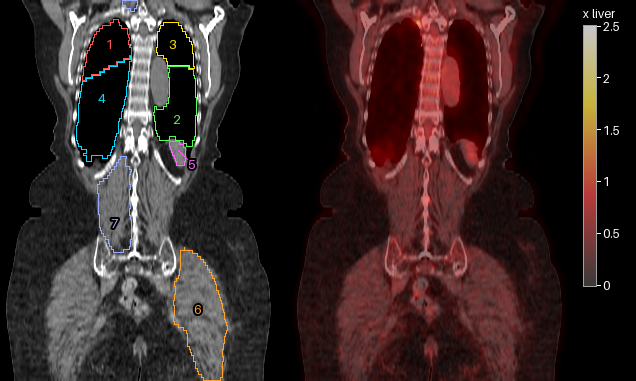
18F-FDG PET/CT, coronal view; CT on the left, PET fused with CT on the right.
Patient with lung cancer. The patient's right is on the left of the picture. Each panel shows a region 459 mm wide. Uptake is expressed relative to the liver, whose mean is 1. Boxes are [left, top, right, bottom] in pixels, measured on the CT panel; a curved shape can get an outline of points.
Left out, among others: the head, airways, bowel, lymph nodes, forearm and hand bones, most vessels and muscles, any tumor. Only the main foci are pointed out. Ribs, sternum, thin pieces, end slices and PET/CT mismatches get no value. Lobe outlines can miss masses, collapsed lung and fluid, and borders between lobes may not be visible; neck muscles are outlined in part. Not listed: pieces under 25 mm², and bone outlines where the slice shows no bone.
The plane lies in the back part of the trunk.
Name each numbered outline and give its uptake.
1: right upper lobe, mean uptake 0.3 times the liver's
2: left lower lobe, mean uptake 0.3 times the liver's
3: left upper lobe, mean uptake 0.3 times the liver's
4: right lower lobe, mean uptake 0.3 times the liver's
5: spleen
6: left gluteus maximus, mean uptake 0.3 times the liver's
7: right deep back muscles, mean uptake 0.4 times the liver's
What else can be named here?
Aorta: [150, 56, 168, 108]; mean uptake 0.8 times the liver's
Left deep back muscles: [139, 156, 171, 252] and [146, 0, 162, 15]; mean uptake 0.3 times the liver's
Right gluteus maximus: [49, 247, 100, 380]; mean uptake 0.3 times the liver's
Left ilium: [160, 237, 175, 274]; mean uptake 0.5 times the liver's
Right ilium: [94, 237, 109, 274]; mean uptake 0.5 times the liver's
Sacrum: [103, 247, 165, 277]; mean uptake 0.4 times the liver's
Left scapula: outline 216,6 219,6 219,8 222,9 223,15 222,18 220,19 220,21 217,21 216,24 214,25 214,27 212,28 212,30 209,31 207,37 208,52 209,53 210,86 208,91 208,96 206,96 206,91 208,90 209,86 209,81 208,80 208,53 207,52 205,37 204,34 202,33 202,31 200,30 199,25 208,25 209,22 211,22 212,19 215,18
Right scapula: outline 70,12 74,12 77,19 82,19 84,16 84,21 77,28 73,37 73,49 69,69 72,83 69,80 69,62 74,28 70,21
Vertebrae (parts of 17 levels): [138, 3, 147, 15] and [122, 6, 129, 15] and [158, 9, 164, 15] and [131, 16, 153, 21] and [132, 22, 138, 30] and [147, 22, 154, 30] and [134, 37, 152, 49] and [133, 50, 151, 61] and [131, 62, 148, 74] and [130, 75, 148, 86] and [129, 87, 148, 99] and [127, 100, 148, 115] and [127, 112, 147, 124] and [124, 128, 134, 149] and [138, 128, 148, 149] and [130, 150, 140, 165] and [143, 150, 148, 155] and [133, 169, 137, 183] and [131, 184, 137, 202] and [132, 200, 137, 214] and [133, 215, 137, 230] and [133, 234, 137, 243]; mean uptake 0.8 times the liver's
Right ribs: [106, 12, 112, 15] and [126, 22, 130, 27] and [90, 25, 97, 33] and [132, 34, 134, 40] and [84, 37, 89, 46] and [81, 53, 85, 58] and [78, 66, 81, 71] and [76, 75, 80, 83] and [75, 91, 78, 99] and [124, 109, 126, 118] and [73, 112, 75, 121] and [120, 128, 123, 133] and [72, 134, 74, 146] and outline 114,153 115,158 110,168 108,168 107,171 104,172 102,177 94,177 97,172 101,172 102,169 104,169 105,166 108,165 108,162 110,161 111,156 113,156 and [78, 159, 82, 168]
Left ribs: [156, 22, 161, 24] and [185, 25, 192, 33] and [153, 34, 155, 40] and [193, 41, 197, 46] and [195, 53, 199, 58] and [196, 66, 200, 74] and [197, 78, 200, 86] and [198, 94, 200, 102] and [197, 112, 200, 124] and [149, 112, 151, 121] and [149, 128, 152, 133] and [195, 137, 199, 146] and [154, 150, 163, 168] and [188, 159, 192, 168] and [169, 175, 180, 183]